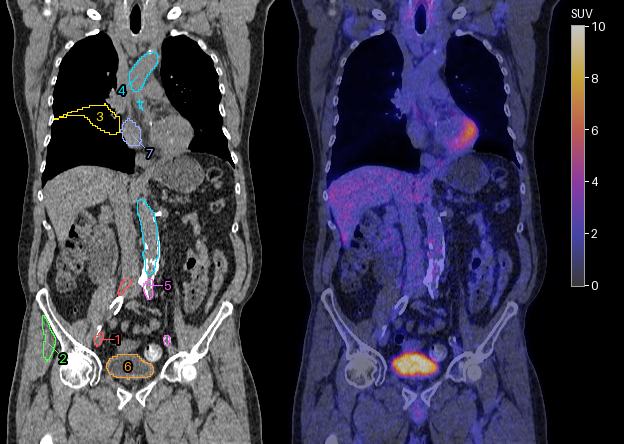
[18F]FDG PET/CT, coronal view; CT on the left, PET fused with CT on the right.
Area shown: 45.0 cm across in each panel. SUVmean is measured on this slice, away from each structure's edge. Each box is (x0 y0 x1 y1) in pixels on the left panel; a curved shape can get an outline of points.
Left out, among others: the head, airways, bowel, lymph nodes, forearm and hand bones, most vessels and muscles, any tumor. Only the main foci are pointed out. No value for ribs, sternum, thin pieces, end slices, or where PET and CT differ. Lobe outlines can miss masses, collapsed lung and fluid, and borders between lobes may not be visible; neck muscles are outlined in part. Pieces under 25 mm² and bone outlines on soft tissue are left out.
The plane lies in the middle of the trunk.
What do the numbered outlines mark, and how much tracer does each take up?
1: right iliac or femoral vein, SUVmean 1.9, below the liver
2: right gluteus minimus, SUVmean 0.8
3: right middle lobe, SUVmean 0.7, well below the liver
4: aorta, SUVmean 2.0, below the liver
5: left iliac or femoral artery, SUVmean 1.8, below the liver
6: urinary bladder, peak above SUV 10, the top of the scale
7: right atrium, SUVmean 1.7, below the liver
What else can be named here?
Liver: (43 165 116 243); SUVmean 2.6
Left lower lobe: outline 202,141 207,141 213,150 229,152 234,166 223,156 188,147 191,142 197,144
Right lower lobe: (42 116 133 184); SUVmean 0.4, well below the liver
Left upper lobe: (161 36 227 151); SUVmean 0.5, well below the liver
Right upper lobe: (53 32 118 117); SUVmean 0.4, well below the liver
Pancreas: (169 195 188 203)
Stomach: (150 155 203 192); SUVmean 1.1, below the liver
Left thyroid lobe: outline 149,4 150,16 147,26 148,36 146,40 137,40 136,42 136,36 145,25 144,21 146,20; SUVmean 1.6, below the liver
Right thyroid lobe: (119 6 135 42); SUVmean 2.6, similar to the liver
Myocardium: outline 169,114 180,114 193,129 193,138 189,145 176,154 162,153 158,149 158,146 177,146 185,136 183,124 176,119 167,119; SUVmean 3.5, above the liver
Left atrium: (148 116 165 143); SUVmean 1.8, below the liver
Left ventricle: (158 120 184 145); SUVmean 3.5, above the liver
Right iliac artery: outline 118,296 121,296 121,304 117,312 108,319 104,319 99,331 97,334 94,334 98,324 106,316 111,303; SUVmean 1.6, below the liver
Left external iliac or femoral vein: (167 343 175 355)
Left common iliac vein: (132 287 140 295)
Inferior vena cava: (108 172 136 273); SUVmean 2.2, below the liver
Portal and splenic vein: (162 195 166 199)
Pulmonary artery: (140 81 162 98); SUVmean 1.9, below the liver
Right gluteus medius: (24 303 42 368); SUVmean 0.8
Left gluteus minimus: (211 322 229 359); SUVmean 0.8
Left iliopsoas: (174 305 217 349) and (197 373 211 411); SUVmean 0.9
Right iliopsoas: outline 106,274 114,279 110,299 103,316 92,330 88,346 83,346 61,325 53,312 53,307 61,317 69,322 84,318 89,310 89,303 92,301 96,285 and (56 393 67 411); SUVmean 0.9
Left hip bone around the acetabulum: outline 225,300 231,303 231,312 220,320 208,341 204,355 199,359 186,362 180,379 169,381 166,377 160,377 162,369 170,356 180,350 189,352 198,342 203,333 216,319 221,303; SUVmean 1.1
Left pubic bone: (136 382 154 407); SUVmean 1.5
Right ilium and acetabulum: outline 43,287 47,290 48,304 63,329 70,333 70,336 80,345 91,350 98,358 101,365 101,374 94,385 90,385 92,375 87,372 87,367 84,364 61,359 60,341 36,299 38,290; SUVmean 0.9
Right pubic bone: (117 388 130 409); SUVmean 1.3
Left clavicle: (167 7 180 20); SUVmean 0.9
Right clavicle: (87 9 99 20); SUVmean 1.3
Left femur: (181 363 196 381)
Right femur: (59 358 91 387) and (40 435 52 443); SUVmean 0.5
Right humerus: (44 7 49 14) and (45 0 50 5)
Right ribs: (86 30 98 35) and (65 41 72 48) and (56 58 60 66) and (51 77 56 83) and (48 96 52 106) and (48 114 53 125) and (43 135 49 145) and (40 159 44 171) and (38 189 42 199) and (43 221 49 228)
Left ribs: (171 30 187 35) and (198 41 205 50) and (211 54 216 61) and (216 67 221 74) and (219 84 223 93) and (219 103 224 115) and (222 127 229 138) and (230 152 236 162) and (235 182 239 192) and (232 221 237 231)
Focal uptake in the lower neck, left of the midline, at (140 0 146 1): peak SUV 4.1 in this picture.
There is increased uptake at (57 236 59 239) (peak SUV 4.2 in this picture).